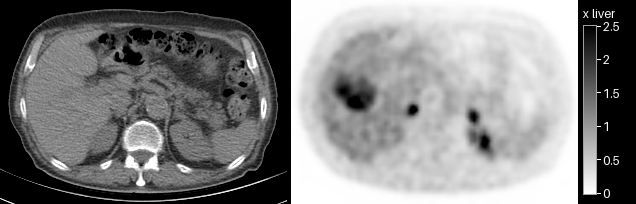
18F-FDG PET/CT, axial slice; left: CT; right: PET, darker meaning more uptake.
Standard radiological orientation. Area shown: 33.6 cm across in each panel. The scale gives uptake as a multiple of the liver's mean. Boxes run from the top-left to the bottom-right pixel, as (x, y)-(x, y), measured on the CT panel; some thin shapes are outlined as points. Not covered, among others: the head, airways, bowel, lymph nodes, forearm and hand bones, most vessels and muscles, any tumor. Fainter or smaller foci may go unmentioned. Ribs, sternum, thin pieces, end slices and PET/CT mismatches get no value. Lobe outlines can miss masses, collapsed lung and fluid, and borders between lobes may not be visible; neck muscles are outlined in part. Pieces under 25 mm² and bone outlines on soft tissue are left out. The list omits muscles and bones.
The slice passes through the abdomen.
Outlined structures:
Left adrenal: (174, 108)-(177, 116)
Left kidney: (170, 123)-(209, 160); about 1.4 x liver
Right kidney: (92, 125)-(117, 151); about 1.1 x liver
Liver: (25, 29)-(133, 164) and (101, 56)-(126, 69); mean uptake on this slice 1.1 times the whole liver's mean
Pancreas: outline (156, 65) (168, 67) (175, 79) (201, 93) (201, 96) (194, 101) (187, 97) (180, 100) (175, 95) (174, 82) (170, 82) (167, 77) (151, 77) (151, 67) and (200, 111)-(224, 127); about 0.6 x liver
Spleen: (211, 117)-(255, 163); about 0.8 x liver
Stomach with its contents: (120, 51)-(149, 74) and (204, 57)-(215, 75) and (202, 102)-(209, 105); about 0.8 x liver
Aorta: (146, 96)-(167, 118); about 0.9 x liver
IVC: (111, 93)-(131, 108)
Portal or splenic vein: (91, 79)-(113, 90) and (159, 79)-(174, 91)
Increased uptake in or close to the left kidney lies at (179, 112)-(185, 121) and (189, 135)-(197, 148); brightest of these: peak above the display maximum of 2.5 x liver.
There is increased uptake at (46, 84)-(80, 109) and (118, 105)-(126, 114) (highest among them: peak above the display maximum of 2.5 x liver).